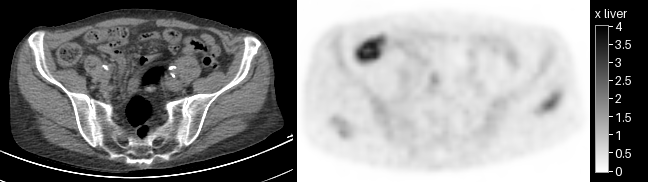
FDG PET/CT, axial slice; CT on the left, PET in inverted gray scale on the right.
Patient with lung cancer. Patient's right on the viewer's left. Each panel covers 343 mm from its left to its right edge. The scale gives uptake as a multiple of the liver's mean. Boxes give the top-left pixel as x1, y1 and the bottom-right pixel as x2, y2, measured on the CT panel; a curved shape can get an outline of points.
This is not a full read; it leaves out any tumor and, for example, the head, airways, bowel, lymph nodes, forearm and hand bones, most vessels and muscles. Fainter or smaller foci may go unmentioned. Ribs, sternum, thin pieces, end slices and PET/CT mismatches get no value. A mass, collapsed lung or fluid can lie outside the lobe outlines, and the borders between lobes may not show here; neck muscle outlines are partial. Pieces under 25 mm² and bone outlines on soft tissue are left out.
Pelvic level.
Outlined structures:
Left iliac artery: x1=169 y1=66 x2=175 y2=75
Right iliac artery: x1=104 y1=65 x2=110 y2=70
Left iliac vein: x1=165 y1=78 x2=182 y2=90
Right iliac vein: x1=101 y1=73 x2=109 y2=84
Left gluteus maximus: outline 233,119 243,121 240,131 201,151 187,152 210,130; mean uptake 0.4 times the liver's
Right gluteus maximus: outline 39,119 69,132 89,145 97,155 74,151 47,138 38,128; mean uptake 0.7 times the liver's
Left gluteus medius: outline 261,61 267,65 269,76 260,103 251,110 228,115 205,126 207,114 213,105 226,94 246,84; mean uptake 0.5 times the liver's away from the focus
Right gluteus medius: x1=18 y1=64 x2=74 y2=126; mean uptake 0.5 times the liver's
Right gluteus minimus: x1=28 y1=51 x2=43 y2=80
Left iliacus: outline 240,51 242,63 231,80 205,92 195,90 198,81 214,72 226,70; mean uptake 0.4 times the liver's
Left psoas: x1=175 y1=57 x2=199 y2=82; mean uptake 0.4 times the liver's
Right iliacus: x1=46 y1=58 x2=87 y2=92; mean uptake 0.5 times the liver's
Right psoas: x1=84 y1=56 x2=103 y2=80; mean uptake 0.5 times the liver's
Left ilium: outline 247,37 256,39 259,46 246,75 209,104 197,136 189,144 183,144 180,129 185,117 186,99 197,94 214,93 237,75 245,55; mean uptake 0.9 times the liver's
Right ilium: outline 36,32 43,33 42,52 49,73 72,92 83,94 90,100 98,134 98,141 94,146 82,136 69,96 38,70 28,42 29,37; mean uptake 1.0 times the liver's
Sacrum: x1=91 y1=99 x2=186 y2=163; mean uptake 0.6 times the liver's
Focal uptake in the left gluteus medius, at x1=248 y1=99 x2=257 y2=108: peak uptake 2.5 times the liver's mean.
Further areas of uptake in the abdomen or pelvis: x1=59 y1=37 x2=86 y2=61; peak uptake 3.6 times the liver's mean.